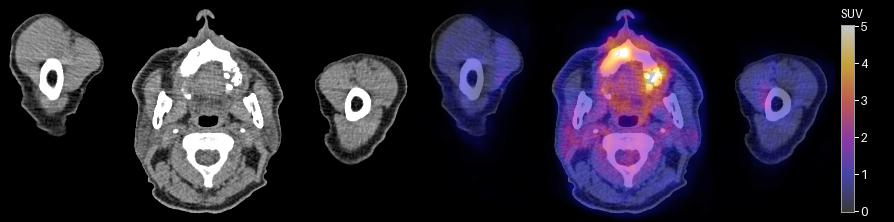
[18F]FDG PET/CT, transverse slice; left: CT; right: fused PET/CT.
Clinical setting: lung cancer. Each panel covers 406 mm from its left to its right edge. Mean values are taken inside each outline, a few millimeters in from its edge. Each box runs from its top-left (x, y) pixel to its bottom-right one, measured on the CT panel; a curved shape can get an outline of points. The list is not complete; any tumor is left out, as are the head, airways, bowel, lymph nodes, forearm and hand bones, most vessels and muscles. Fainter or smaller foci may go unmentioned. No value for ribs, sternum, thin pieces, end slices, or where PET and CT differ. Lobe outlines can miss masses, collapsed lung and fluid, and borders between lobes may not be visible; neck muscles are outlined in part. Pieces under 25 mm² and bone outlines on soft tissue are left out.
Level of the upper cervical spine.
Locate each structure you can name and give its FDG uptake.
| Structure | Location | Uptake |
|---|---|---|
| left humerus | (345, 87) to (370, 121) | mean SUV 0.9 |
| right humerus | (40, 58) to (62, 100) | mean SUV 0.8 |
| cervical vertebra | (183, 133) to (233, 185) | mean SUV 2.0 |
There is a focus of increased uptake at the level of the upper neck, over 4 cm in front of the spine, near the midline (peak above the display maximum of SUV 5), at (182, 42) to (213, 69). A focus of increased uptake lies at the level of the upper neck, over 4 cm in front of the spine, at (220, 64) to (246, 93); peak above the display maximum of SUV 5.